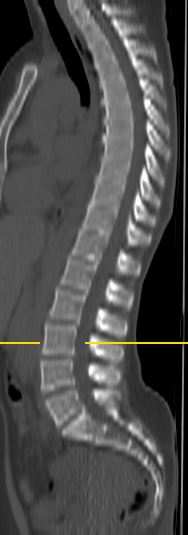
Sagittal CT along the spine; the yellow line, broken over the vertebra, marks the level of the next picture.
The slice is at L3.
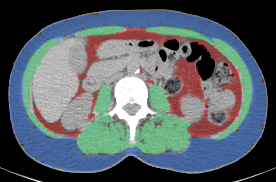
Transverse CT slice, soft-tissue window, with three tissues tinted.
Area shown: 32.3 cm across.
Tissue areas on this L3 slice:
Blue: subcutaneous fat, 148 cm²
Green: skeletal muscle, 87 cm²
Red: visceral fat, 55 cm²